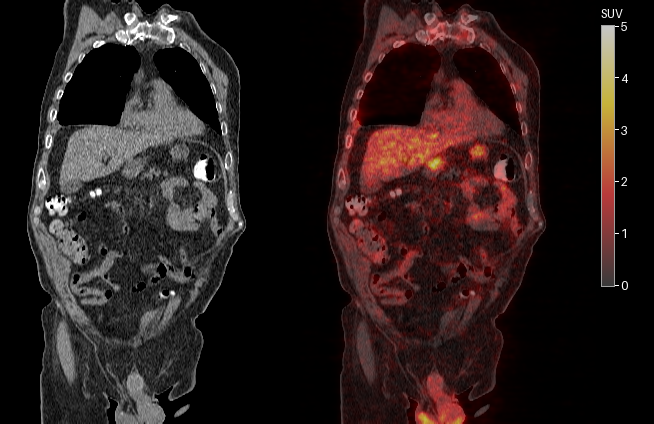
PET/CT with FDG, coronal view; left: CT; right: fused PET/CT.
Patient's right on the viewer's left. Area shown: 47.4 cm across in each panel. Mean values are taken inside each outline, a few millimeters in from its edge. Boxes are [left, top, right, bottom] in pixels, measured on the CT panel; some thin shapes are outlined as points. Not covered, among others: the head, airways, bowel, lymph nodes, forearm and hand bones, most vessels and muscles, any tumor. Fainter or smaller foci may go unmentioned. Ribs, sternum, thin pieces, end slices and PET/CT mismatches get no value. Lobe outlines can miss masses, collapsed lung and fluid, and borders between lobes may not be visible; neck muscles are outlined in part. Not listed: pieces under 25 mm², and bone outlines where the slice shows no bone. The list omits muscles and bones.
The plane lies in the front part of the trunk.
The gallbladder is at [60, 178, 81, 192], SUVmean about 1.1. The liver is at [59, 126, 171, 185], SUVmean about 1.9. Right middle lobe [57, 84, 124, 125]: SUVmean about 0.3. Left upper lobe [154, 49, 220, 132]: SUVmean about 0.3. Right upper lobe [68, 43, 138, 100]: SUVmean about 0.3. Pancreas: [139, 167, 166, 177]. The stomach is at [123, 158, 144, 177] and [169, 143, 188, 158], SUVmean about 2.4; within 1 cm of its outline or inside it: peak SUV 4.3 in this picture. The myocardium is at [171, 107, 203, 134], SUVmean about 0.8. The right atrium is at [118, 94, 138, 127], SUVmean about 0.8. Left ventricle at [184, 116, 196, 127]. Right ventricle, [137, 84, 188, 136], SUVmean about 1.2. Aorta at [132, 71, 138, 83]. The portal and splenic vein is at [106, 152, 109, 155]. The pulmonary artery is at [153, 79, 164, 85].